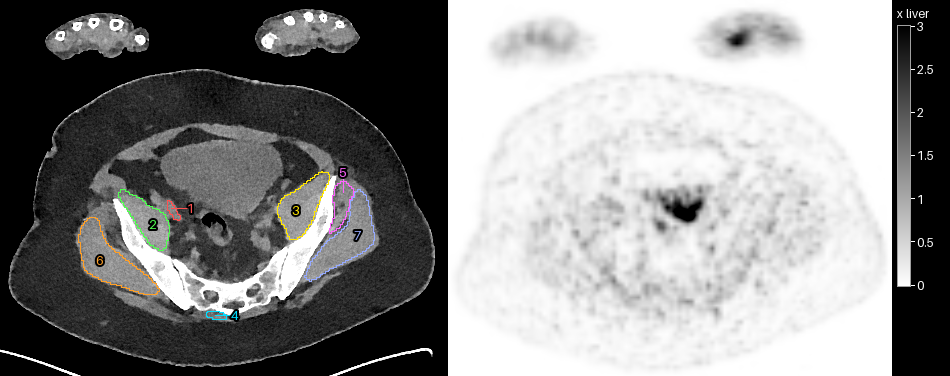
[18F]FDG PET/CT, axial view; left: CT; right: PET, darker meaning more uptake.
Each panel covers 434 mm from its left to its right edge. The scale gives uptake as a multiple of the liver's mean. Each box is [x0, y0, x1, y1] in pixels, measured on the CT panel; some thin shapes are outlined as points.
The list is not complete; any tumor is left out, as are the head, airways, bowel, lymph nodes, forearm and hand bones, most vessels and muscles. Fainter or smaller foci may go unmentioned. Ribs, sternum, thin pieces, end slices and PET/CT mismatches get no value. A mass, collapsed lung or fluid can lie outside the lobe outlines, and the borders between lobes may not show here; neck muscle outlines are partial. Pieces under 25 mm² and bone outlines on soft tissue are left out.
The slice passes through the pelvis.
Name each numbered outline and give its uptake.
1: right iliac vein
2: right iliopsoas, mean uptake 0.5 times the liver's
3: left iliopsoas, mean uptake 0.3 times the liver's
4: right deep back muscles
5: left gluteus minimus, mean uptake 0.4 times the liver's
6: right gluteus medius, mean uptake 0.5 times the liver's
7: left gluteus medius, mean uptake 0.4 times the liver's
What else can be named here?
Urinary bladder: [162, 141, 281, 213]; peak above 3 times the liver's mean, the top of the scale
Left iliac artery: [270, 205, 277, 213]
Right iliac artery: [150, 192, 166, 208]
Left iliac vein: [263, 212, 272, 228]
Left gluteus maximus: outline 327,277 333,279 310,297 308,301 299,305 294,304 300,295
Right gluteus maximus: outline 116,291 172,309 179,312 183,319 169,321 151,311 127,304 113,294; mean uptake 0.2 times the liver's
Right gluteus minimus: outline 104,206 108,206 114,214 120,236 132,257 121,253 107,236 98,216; mean uptake 0.3 times the liver's
Left ilium: outline 331,177 335,177 335,183 330,197 332,219 329,229 313,250 295,287 281,299 277,294 281,290 279,280 287,256 285,251 310,226; mean uptake 0.7 times the liver's
Right ilium: outline 115,200 126,208 138,232 150,246 169,257 183,285 186,308 179,307 162,292 145,266 128,249; mean uptake 0.7 times the liver's
Sacrum: outline 281,251 284,258 278,276 278,292 267,304 248,308 235,318 217,310 198,310 188,304 176,262 181,263 191,276 206,283 200,292 208,303 212,303 218,299 218,294 211,289 210,283 227,286 249,282 246,293 255,297 262,289 257,276; mean uptake 0.6 times the liver's
On PET there is increased uptake at [217, 199, 254, 222], in or next to the urinary bladder (peak above 3 times the liver's mean, the top of the scale).
A focus of increased uptake lies in or next to an arm or hand, at [280, 33, 297, 45]; peak above 3 times the liver's mean, the top of the scale.